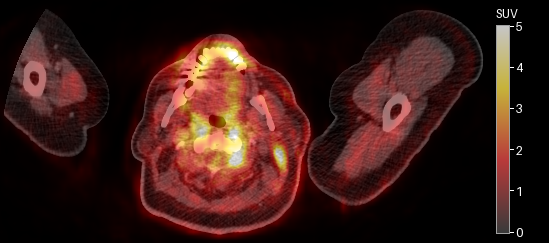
[18F]FDG PET/CT, axial view; fused image.
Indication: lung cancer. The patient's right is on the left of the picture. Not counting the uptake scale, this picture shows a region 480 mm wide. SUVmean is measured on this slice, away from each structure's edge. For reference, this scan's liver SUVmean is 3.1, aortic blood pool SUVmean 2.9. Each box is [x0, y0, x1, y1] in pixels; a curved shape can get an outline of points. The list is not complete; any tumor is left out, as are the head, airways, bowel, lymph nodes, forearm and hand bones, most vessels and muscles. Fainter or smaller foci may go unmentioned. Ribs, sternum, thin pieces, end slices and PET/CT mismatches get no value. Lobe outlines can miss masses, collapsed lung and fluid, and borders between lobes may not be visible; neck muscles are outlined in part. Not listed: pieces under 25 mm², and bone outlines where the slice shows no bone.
Level of the upper cervical spine.
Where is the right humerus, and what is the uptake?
At [24, 60, 45, 97]; SUVmean 0.9.
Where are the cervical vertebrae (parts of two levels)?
At [204, 133, 231, 152] and [231, 136, 240, 151] and [194, 138, 203, 152] and [177, 142, 183, 148].
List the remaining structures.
Left humerus: [382, 93, 410, 132]; SUVmean 0.8
Focal uptake at the level of the upper neck, left of the midline, next to the spine, at [229, 147, 242, 165]: peak above SUV 5, the top of the scale. Focal uptake at the level of the upper neck, left of the midline, next to the spine, at [229, 128, 238, 139]: peak above SUV 5, the top of the scale. A focus of increased uptake lies at the level of the upper neck, far left of the midline, at [275, 149, 282, 162]; peak above SUV 5, the top of the scale. Focal uptake at the level of the upper neck, over 4 cm in front of the spine, at [226, 50, 243, 62]: peak above SUV 5, the top of the scale. Focal uptake at the level of the upper neck, right of the midline, next to the spine, at [197, 126, 206, 136]: peak above SUV 5, the top of the scale. At the edge of a vertebra, degenerative change or muscle can take up FDG; infection, inflammation or a tumor can look the same.